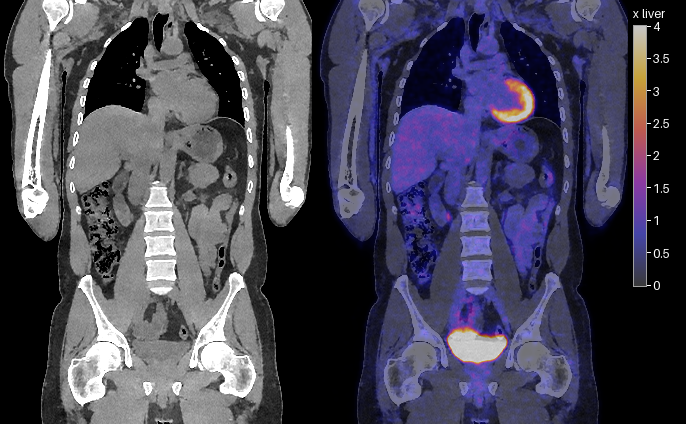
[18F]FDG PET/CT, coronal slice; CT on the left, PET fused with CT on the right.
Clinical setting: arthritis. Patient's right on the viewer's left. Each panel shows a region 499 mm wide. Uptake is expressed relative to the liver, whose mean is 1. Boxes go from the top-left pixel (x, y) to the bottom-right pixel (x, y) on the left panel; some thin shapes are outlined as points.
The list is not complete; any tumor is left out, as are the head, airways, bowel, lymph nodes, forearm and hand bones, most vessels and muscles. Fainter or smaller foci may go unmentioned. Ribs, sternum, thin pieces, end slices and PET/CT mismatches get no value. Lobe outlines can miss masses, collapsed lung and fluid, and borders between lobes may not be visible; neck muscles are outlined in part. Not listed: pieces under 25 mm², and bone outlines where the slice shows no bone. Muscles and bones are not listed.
The plane lies in the middle of the trunk.
[{"structure": "left adrenal", "location": "(178, 165) to (182, 178)"}, {"structure": "bladder", "location": "(133, 339) to (188, 360)", "uptake": "peak above the display maximum of 4 x liver"}, {"structure": "liver", "location": "(74, 105) to (164, 192) and (180, 125) to (192, 134)", "uptake": "here 1.0 times the whole liver's mean"}, {"structure": "lower lobe of the left lung", "location": "(220, 114) to (243, 124)"}, {"structure": "lower lobe of the right lung", "location": "(83, 88) to (142, 117)", "uptake": "about 0.2 x liver"}, {"structure": "middle lobe of the right lung", "location": "(88, 73) to (144, 98)", "uptake": "about 0.2 x liver"}, {"structure": "upper lobe of the left lung", "location": "(184, 21) to (243, 118)", "uptake": "about 0.3 x liver"}, {"structure": "upper lobe of the right lung", "location": "(93, 18) to (146, 75)", "uptake": "about 0.2 x liver"}, {"structure": "pancreas", "location": "(189, 163) to (218, 185)", "uptake": "about 0.5 x liver"}, {"structure": "stomach with its contents", "location": "(175, 124) to (221, 162)", "uptake": "about 0.8 x liver; within 1 cm of its outline or inside it: peak above the display maximum of 4 x liver"}, {"structure": "heart muscle", "location": "outline (191, 78) (203, 78) (217, 96) (215, 112) (210, 118) (201, 123) (183, 123) (177, 118) (179, 113) (188, 118) (195, 118) (205, 113) (208, 108) (209, 95) (201, 85) (188, 83)", "uptake": "about 3.7 x liver"}, {"structure": "left atrium", "location": "(152, 71) to (187, 112)", "uptake": "about 0.8 x liver"}, {"structure": "right atrium", "location": "(148, 95) to (165, 114)", "uptake": "about 0.9 x liver"}, {"structure": "left ventricle", "location": "(180, 84) to (209, 117)", "uptake": "about 1.7 x liver"}, {"structure": "aorta", "location": "(159, 151) to (174, 180) and (163, 39) to (182, 53)", "uptake": "about 0.8 x liver"}, {"structure": "left iliac vein", "location": "outline (172, 286) (175, 286) (179, 291) (182, 302) (189, 311) (191, 325) (188, 325) (186, 322) (180, 306) (168, 295)", "uptake": "about 0.7 x liver"}, {"structure": "right iliac vein", "location": "outline (143, 283) (147, 286) (148, 295) (133, 323) (132, 315)", "uptake": "about 0.8 x liver"}, {"structure": "IVC", "location": "(128, 163) to (148, 200) and (147, 109) to (165, 129)", "uptake": "about 0.8 x liver"}, {"structure": "portal or splenic vein", "location": "(180, 161) to (193, 173) and (121, 150) to (131, 158)"}, {"structure": "pulmonary artery", "location": "(148, 53) to (189, 69)", "uptake": "about 0.8 x liver"}]
Increased uptake in or close to the bladder lies at (130, 326) to (190, 363); peak above the display maximum of 4 x liver. The bladder's area of uptake on PET is larger than its outline on the CT.